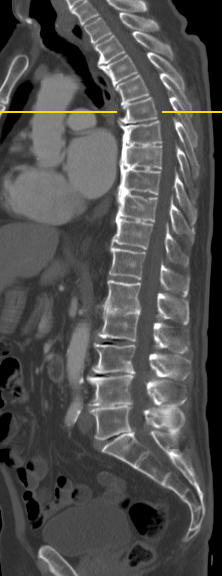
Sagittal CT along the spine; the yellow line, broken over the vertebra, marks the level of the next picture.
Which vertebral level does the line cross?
Level: T6.
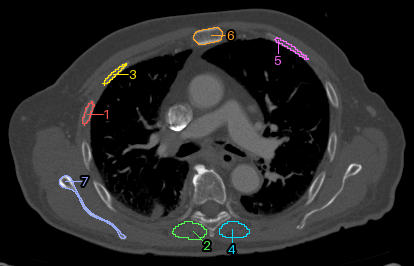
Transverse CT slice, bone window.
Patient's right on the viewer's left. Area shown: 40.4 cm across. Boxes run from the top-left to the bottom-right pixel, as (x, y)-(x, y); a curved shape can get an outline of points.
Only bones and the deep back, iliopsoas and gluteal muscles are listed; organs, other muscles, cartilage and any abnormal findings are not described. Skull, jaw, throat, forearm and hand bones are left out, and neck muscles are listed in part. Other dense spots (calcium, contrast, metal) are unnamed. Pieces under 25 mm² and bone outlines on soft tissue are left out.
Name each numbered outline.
1: right rib 4
2: right paraspinal muscles
3: right rib 3
4: left paraspinal muscles
5: left rib 3
6: sternum
7: right scapula
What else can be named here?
T6: (193, 164)-(224, 203) and (192, 212)-(229, 231)
Left rib 4: (325, 83)-(337, 108)
Left rib 5: (327, 134)-(335, 162)
Left rib 6: (305, 172)-(324, 205)
Left rib 7: (227, 203)-(241, 218)
Right rib 5: (82, 143)-(90, 170)
Right rib 6: (95, 183)-(115, 211)
Right rib 7: (175, 202)-(193, 220)
Left scapula: outline (352, 163) (359, 164) (360, 170) (347, 177) (335, 198) (325, 207) (311, 213) (303, 226) (299, 228) (297, 226) (307, 213) (323, 206) (339, 190) (346, 169)